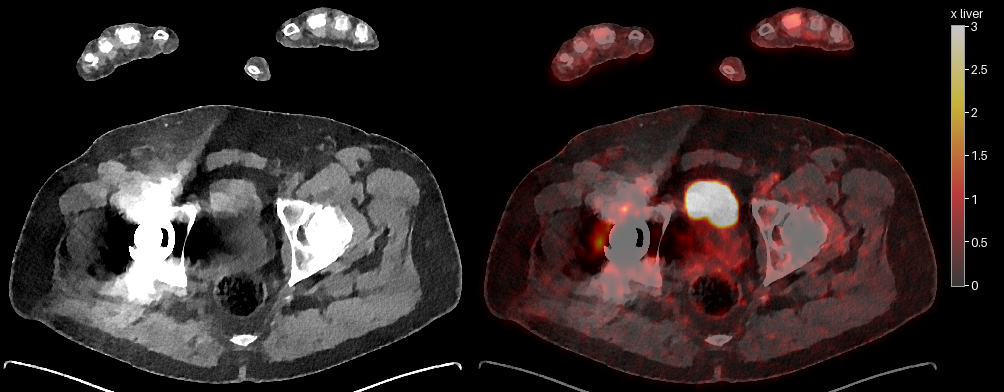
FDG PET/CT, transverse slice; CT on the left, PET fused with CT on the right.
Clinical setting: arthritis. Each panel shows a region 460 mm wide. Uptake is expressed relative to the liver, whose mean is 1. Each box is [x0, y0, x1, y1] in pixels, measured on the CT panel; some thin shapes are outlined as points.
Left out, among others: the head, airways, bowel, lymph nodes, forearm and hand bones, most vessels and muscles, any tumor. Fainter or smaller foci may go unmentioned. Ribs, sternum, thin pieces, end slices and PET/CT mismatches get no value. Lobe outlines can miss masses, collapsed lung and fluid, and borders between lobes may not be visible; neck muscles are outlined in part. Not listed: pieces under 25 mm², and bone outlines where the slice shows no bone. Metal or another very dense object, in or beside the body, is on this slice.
The slice passes through the pelvis.
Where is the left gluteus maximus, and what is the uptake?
At [266, 271, 415, 358]; mean uptake 0.2 times the liver's.
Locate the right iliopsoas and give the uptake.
At [116, 172, 152, 196]; mean uptake 0.2 times the liver's.
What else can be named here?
Left gluteus medius: [353, 243, 395, 290]; mean uptake 0.3 times the liver's
Left gluteus minimus: outline 373,209 377,219 368,248 354,264 344,267 344,263 358,247 372,224
Right external iliac or femoral artery: [161, 179, 172, 188]
Right femur: [133, 214, 163, 264]; mean uptake 0.1 times the liver's
Right gluteus medius: [69, 237, 103, 290]; mean uptake 0.2 times the liver's
Right gluteus maximus: [59, 292, 218, 365]; mean uptake 0.2 times the liver's
Left femur: [305, 205, 355, 255]; mean uptake 0.1 times the liver's
Right hip bone: [130, 194, 197, 288]; mean uptake 0.3 times the liver's
Urinary bladder: [213, 179, 265, 263]; peak above 3 times the liver's mean, the top of the scale
Left external iliac or femoral vein: [286, 179, 297, 193]
Left ilium, acetabulum and superior pubic ramus: [276, 199, 340, 285]; mean uptake 0.4 times the liver's
Left iliopsoas: [299, 165, 351, 201]; mean uptake 0.2 times the liver's
Right external iliac or femoral vein: [172, 183, 180, 196]
Left femoral artery: [293, 171, 305, 182]
Sacrum: [232, 336, 255, 345]
Increased uptake in or close to the urinary bladder lies at [211, 181, 262, 226]; peak above 3 times the liver's mean, the top of the scale.